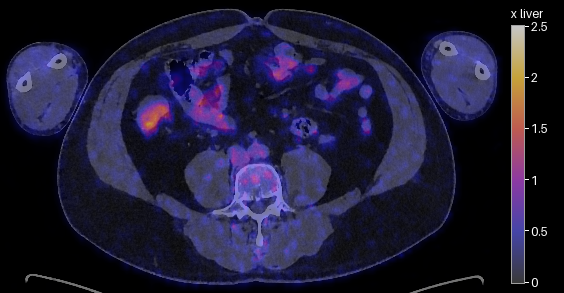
18F-FDG PET/CT, axial view; PET fused with CT.
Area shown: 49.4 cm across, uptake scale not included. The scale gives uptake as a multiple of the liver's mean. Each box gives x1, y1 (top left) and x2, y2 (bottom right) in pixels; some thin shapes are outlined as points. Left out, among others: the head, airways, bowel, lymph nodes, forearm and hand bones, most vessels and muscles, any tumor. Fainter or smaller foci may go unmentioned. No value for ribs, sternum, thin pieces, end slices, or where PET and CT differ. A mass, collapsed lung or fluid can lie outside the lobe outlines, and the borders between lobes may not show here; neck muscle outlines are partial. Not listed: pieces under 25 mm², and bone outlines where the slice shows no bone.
Abdominal level.
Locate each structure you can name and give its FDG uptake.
The left common iliac artery is at x1=261 y1=147 x2=268 y2=156. The inferior vena cava is at x1=229 y1=146 x2=249 y2=164, mean uptake 0.8 times the liver's. The left deep back muscles are at x1=266 y1=214 x2=328 y2=265, mean uptake 0.2 times the liver's. Right deep back muscles x1=188 y1=220 x2=254 y2=268: mean uptake 0.2 times the liver's. Left psoas x1=283 y1=149 x2=325 y2=202: mean uptake 0.2 times the liver's. Right psoas, x1=189 y1=152 x2=230 y2=205, mean uptake 0.2 times the liver's. The vertebra is at outline 259,163 275,169 280,180 281,199 291,208 282,208 280,213 269,214 261,220 261,247 256,244 258,223 251,216 244,214 238,218 235,214 215,213 233,201 239,169, mean uptake 0.6 times the liver's.